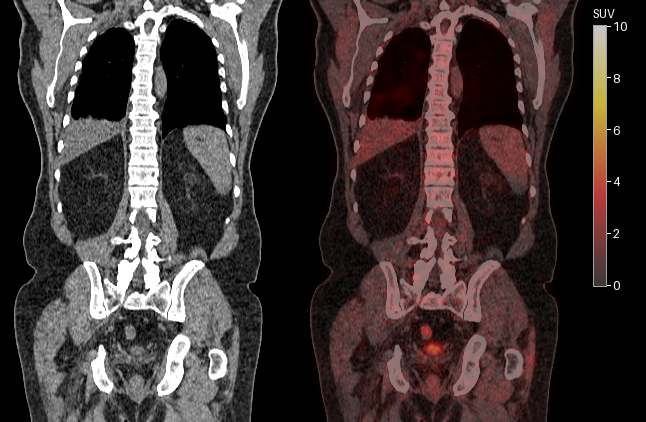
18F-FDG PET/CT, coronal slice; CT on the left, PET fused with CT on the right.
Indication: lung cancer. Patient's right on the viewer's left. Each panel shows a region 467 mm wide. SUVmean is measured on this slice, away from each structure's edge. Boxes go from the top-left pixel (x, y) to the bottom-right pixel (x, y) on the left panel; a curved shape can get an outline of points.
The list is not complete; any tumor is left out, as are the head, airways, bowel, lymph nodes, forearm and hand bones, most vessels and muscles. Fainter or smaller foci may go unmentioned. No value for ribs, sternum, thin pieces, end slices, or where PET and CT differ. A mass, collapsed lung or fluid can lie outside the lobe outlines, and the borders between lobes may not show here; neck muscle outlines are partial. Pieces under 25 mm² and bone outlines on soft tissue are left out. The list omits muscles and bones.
The plane lies in the back part of the trunk.
Bladder at (130, 347) to (141, 353). Liver, (59, 118) to (119, 162), mean SUV 1.7. The lower lobe of the left lung is at (160, 39) to (226, 138), mean SUV 0.4. Lower lobe of the right lung (70, 71) to (130, 121): mean SUV 0.8. Upper lobe of the left lung (164, 19) to (215, 53): mean SUV 0.3. The upper lobe of the right lung is at (82, 28) to (133, 80), mean SUV 0.5. Spleen, (183, 126) to (231, 194), mean SUV 1.4. Aorta (153, 66) to (166, 100): mean SUV 1.5.